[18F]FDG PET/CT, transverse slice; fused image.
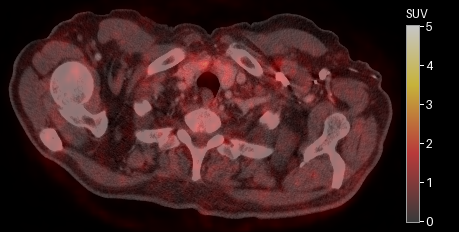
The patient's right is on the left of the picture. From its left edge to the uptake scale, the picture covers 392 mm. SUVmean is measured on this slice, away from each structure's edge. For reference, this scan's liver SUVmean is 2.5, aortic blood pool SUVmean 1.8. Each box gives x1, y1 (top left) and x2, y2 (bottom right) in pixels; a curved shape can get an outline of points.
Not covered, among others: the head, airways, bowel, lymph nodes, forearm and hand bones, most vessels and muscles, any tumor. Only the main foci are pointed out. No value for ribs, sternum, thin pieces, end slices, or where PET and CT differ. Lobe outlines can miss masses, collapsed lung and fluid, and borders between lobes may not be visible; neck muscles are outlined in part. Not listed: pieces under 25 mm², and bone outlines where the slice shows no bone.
The slice passes through the thoracic inlet.
| Structure | Location | Uptake |
|---|---|---|
| left lobe of the thyroid | x1=212 y1=60 x2=236 y2=88 | mean SUV 1.4, below the liver |
| right lobe of the thyroid | x1=181 y1=56 x2=208 y2=84 | mean SUV 1.2, below the liver |
| left paraspinal muscles | x1=204 y1=153 x2=234 y2=181 | mean SUV 0.7 |
| right paraspinal muscles | x1=159 y1=149 x2=189 y2=174 | mean SUV 0.6 |
| left clavicle | x1=228 y1=46 x2=263 y2=77 | mean SUV 0.7 |
| right clavicle | x1=147 y1=48 x2=184 y2=74 | mean SUV 0.7 |
| right humerus | x1=50 y1=61 x2=93 y2=109 | mean SUV 0.6 |
| left scapula | x1=300 y1=113 x2=349 y2=187 | mean SUV 0.6 |
| right scapula | x1=58 y1=106 x2=107 y2=136 and x1=41 y1=128 x2=61 y2=150 | mean SUV 0.6 |
| vertebrae (parts of two levels) | x1=184 y1=108 x2=220 y2=132 and x1=159 y1=130 x2=189 y2=149 and x1=209 y1=135 x2=237 y2=158 and outline 181,138 191,139 191,143 198,149 203,149 207,144 215,144 207,149 201,158 198,177 195,180 192,153 | mean SUV 1.0 |
| right ribs | x1=135 y1=101 x2=151 y2=115 and x1=136 y1=128 x2=172 y2=141 | - |
| left ribs | x1=259 y1=113 x2=278 y2=129 and x1=230 y1=139 x2=271 y2=157 | - |